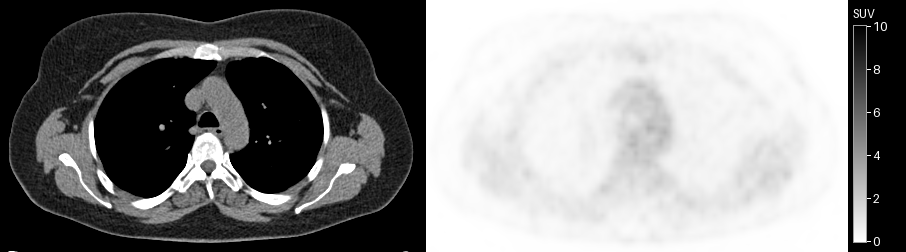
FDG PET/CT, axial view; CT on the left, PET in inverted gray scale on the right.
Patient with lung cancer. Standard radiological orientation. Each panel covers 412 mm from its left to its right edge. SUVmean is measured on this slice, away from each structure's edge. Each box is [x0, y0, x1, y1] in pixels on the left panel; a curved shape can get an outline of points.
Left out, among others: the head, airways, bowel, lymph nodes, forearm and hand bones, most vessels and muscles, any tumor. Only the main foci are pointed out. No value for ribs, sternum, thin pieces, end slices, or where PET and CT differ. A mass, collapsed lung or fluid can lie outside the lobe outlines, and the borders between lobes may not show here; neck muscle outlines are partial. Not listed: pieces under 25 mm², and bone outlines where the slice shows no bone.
Thoracic level.
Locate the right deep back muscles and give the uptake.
At [175, 184, 205, 206]; SUVmean 1.0.
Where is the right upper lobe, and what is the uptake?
At [95, 59, 214, 195]; SUVmean 0.4.
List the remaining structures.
Left ribs: [322, 110, 328, 143] and [223, 154, 241, 185] and [308, 161, 321, 180] and [249, 189, 288, 203]
Aorta: [203, 76, 248, 149]; SUVmean 2.1
Right scapula: [59, 153, 109, 206]
Sternum: [194, 44, 220, 58]
Left upper lobe: [228, 58, 322, 192]; SUVmean 0.5
Left scapula: outline 346,163 353,164 354,168 348,173 339,175 333,181 329,190 319,199 299,211 296,210 322,194 328,188 340,166
Left deep back muscles: [214, 182, 244, 206]; SUVmean 1.0
Vertebrae (parts of two levels): outline 203,135 214,136 219,142 221,166 236,182 236,191 221,177 212,177 217,162 211,158 199,164 205,173 204,178 195,178 188,188 180,191 182,182 195,166 192,149 and [206, 182, 213, 197]
Right ribs: [89, 122, 96, 158] and outline 189,156 192,165 177,189 169,188 171,192 164,200 148,208 134,205 134,202 164,193 185,168 and [98, 170, 113, 192]